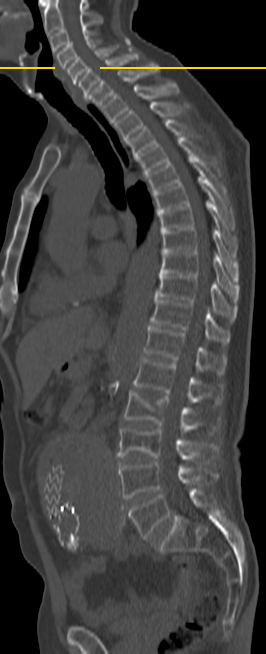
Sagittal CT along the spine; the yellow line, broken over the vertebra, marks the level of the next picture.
The slice is at C5.
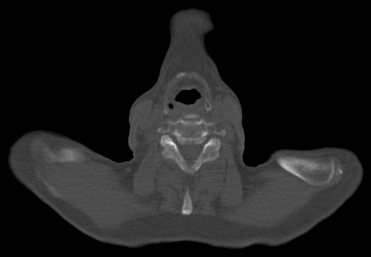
Transverse CT slice, bone window.
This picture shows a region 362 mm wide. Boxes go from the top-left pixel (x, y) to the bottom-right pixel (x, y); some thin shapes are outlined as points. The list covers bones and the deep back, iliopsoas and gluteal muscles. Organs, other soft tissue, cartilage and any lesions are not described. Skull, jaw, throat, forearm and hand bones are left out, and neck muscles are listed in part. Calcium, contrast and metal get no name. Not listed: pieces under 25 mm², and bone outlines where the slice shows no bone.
C5 vertebra at (168, 113) to (212, 142) and (157, 128) to (169, 133) and (214, 130) to (224, 135). The part of C6 is at (160, 136) to (219, 173). Part of C7 at (182, 193) to (192, 213). The left clavicle is at (276, 155) to (334, 183). Right clavicle: (45, 146) to (85, 162). Left scapula at (334, 166) to (342, 177). Right scapula: (41, 177) to (62, 197). The left deep back muscles (part) are at (194, 168) to (219, 202). Right deep back muscles (part): (154, 165) to (179, 199).